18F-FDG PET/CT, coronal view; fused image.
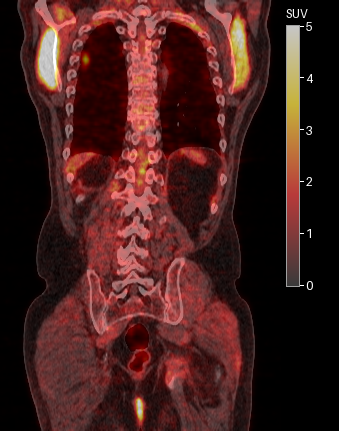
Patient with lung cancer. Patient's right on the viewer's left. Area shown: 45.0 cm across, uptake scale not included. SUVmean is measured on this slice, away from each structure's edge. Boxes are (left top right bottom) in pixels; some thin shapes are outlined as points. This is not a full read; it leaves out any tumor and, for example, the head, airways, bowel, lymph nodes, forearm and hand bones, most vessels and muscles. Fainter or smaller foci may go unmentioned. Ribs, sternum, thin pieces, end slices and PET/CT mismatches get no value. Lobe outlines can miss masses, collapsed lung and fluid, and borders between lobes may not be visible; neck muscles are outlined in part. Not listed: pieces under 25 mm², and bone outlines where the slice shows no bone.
The plane lies in the back part of the trunk.
| Structure | Location | Uptake |
|---|---|---|
| liver | (73 152 92 168) | SUVmean about 1.7 |
| left lower lobe | (160 28 220 155) | SUVmean about 0.5 |
| right lower lobe | (71 39 126 158) | SUVmean about 0.6 outside the focus |
| left upper lobe | (166 22 183 40) | - |
| right upper lobe | outline 108,22 114,28 117,38 111,38 105,42 95,44 80,57 90,34 97,26 | SUVmean about 0.7 |
| spleen | (181 148 205 162) | SUVmean about 1.9 |
| aorta | (160 64 169 89) | - |
| left deep back muscles | (144 225 172 267) and (150 0 163 8) | SUVmean about 0.8 |
| right deep back muscles | (89 208 122 282) and (119 0 133 8) | SUVmean about 1.2 |
| left gluteus maximus | (202 304 239 368) and (207 401 227 430) | SUVmean about 1.1 |
| right gluteus maximus | (37 290 105 430) | SUVmean about 0.7 |
| left gluteus medius | (181 262 210 319) | SUVmean about 1.0 |
| right gluteus medius | (78 274 88 299) | - |
| left ilium | (166 257 184 323) | SUVmean about 1.2 |
| left ischium | (169 375 174 389) | - |
| right ilium | (87 268 104 333) | SUVmean about 1.1 |
| sacrum | (103 281 166 329) | SUVmean about 1.1 |
| left scapula | outline 205,0 215,0 219,13 228,11 231,15 228,33 235,67 232,93 228,93 228,88 233,81 233,67 231,65 231,49 227,32 222,22 214,18 206,10 | SUVmean about 1.1 |
| right scapula | outline 37,0 44,0 47,10 56,24 74,19 72,23 61,27 56,34 54,57 61,84 59,91 53,65 54,32 40,13 37,12 35,8 | SUVmean about 1.0 |
| vertebrae (parts of 18 levels) | (137 0 146 3) and (131 6 149 16) and (119 9 137 27) and (145 11 163 27) and (128 26 135 36) and (145 26 154 36) and (131 41 140 57) and (143 41 150 57) and (130 58 151 70) and (131 71 153 85) and (131 86 154 100) and (130 101 156 115) and (131 116 155 132) and (131 133 140 145) and (144 133 155 147) and (129 150 135 162) and (147 152 154 162) and (124 167 133 181) and (145 169 154 183) and (111 184 157 215) and (120 204 126 216) and (144 206 151 220) and (123 216 144 237) and (159 216 165 222) and (145 229 149 237) and (117 230 122 235) and (119 236 144 263) and outline 117,249 118,258 122,262 122,266 125,265 125,262 132,255 135,261 143,266 146,271 143,273 135,267 131,267 125,273 117,273 117,268 122,267 117,261 and (145 251 146 256) and (114 272 151 289) | SUVmean about 1.6 |
| right ribs | (92 11 118 20) and (78 26 89 35) and (117 26 124 33) and (73 39 80 50) and (123 41 129 50) and (126 52 130 61) and (70 56 77 65) and (67 69 74 80) and (128 69 130 76) and (66 86 74 96) and (65 103 72 115) and (127 114 129 119) and (65 126 70 138) and (126 131 130 140) and (62 148 68 158) and (122 148 129 158) and (115 171 122 179) and (66 172 72 183) and (75 195 82 201) | - |
| left ribs | (166 11 194 23) and (158 26 164 33) and (199 32 209 40) and (153 39 159 48) and (207 47 215 55) and (152 52 156 61) and (209 62 217 70) and (152 66 155 76) and (214 77 221 87) and (216 96 223 106) and (217 114 224 126) and (156 131 159 140) and (221 139 225 151) and (156 150 160 158) and (221 174 226 185) and (156 176 162 185) and (211 204 216 213) | - |
An area of increased uptake lies in the chest, right of the midline, next to the right scapula, covering (37 26 59 89); peak over SUV 5, where the scale ends. There is a focus of increased uptake in the region below the hip bones, near the midline (peak over SUV 5, where the scale ends), at (137 399 141 415). Increased uptake at the level of the chest, 16 cm left of the midline, next to the left scapula covers (230 17 248 87) (peak over SUV 5, where the scale ends). A focus of increased uptake lies at the edge of the right lower lobe, at (82 54 88 63); peak SUV 3.9 in this picture. There is a focus of increased uptake in the lower neck or upper chest, left of the midline, next to a left rib (peak SUV 3.4 in this picture), at (189 24 199 31). There is a focus of increased uptake at the level of the lower neck or upper chest, 13 cm right of the midline (peak SUV 3.1 in this picture), at (57 9 63 18).